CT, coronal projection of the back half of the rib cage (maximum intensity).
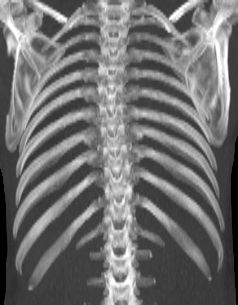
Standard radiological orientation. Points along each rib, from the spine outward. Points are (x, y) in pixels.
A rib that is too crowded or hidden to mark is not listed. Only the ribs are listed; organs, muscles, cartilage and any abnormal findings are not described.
Right 1st rib: (85, 10)
Right 2nd rib: (85, 20) (64, 32)
Right 3rd rib: (85, 35) (65, 45)
Right 4th rib: (84, 55) (63, 63)
Right 5th rib: (83, 74) (61, 83) (40, 98)
Right 6th rib: (82, 92) (61, 100) (40, 115)
Right 7th rib: (82, 114) (62, 123) (42, 136)
Right 8th rib: (84, 136) (63, 146) (44, 160)
Right 9th rib: (86, 158) (66, 172) (47, 186)
Right 10th rib: (88, 180) (68, 197) (48, 217)
Right 11th rib: (90, 211) (69, 233) (49, 256)
Right 12th rib: (90, 235)
Left 1st rib: (143, 9) (164, 18)
Left 2nd rib: (143, 20)
Left 3rd rib: (143, 35) (162, 42)
Left 4th rib: (142, 55) (163, 59)
Left 5th rib: (141, 73) (162, 76) (182, 87)
Left 6th rib: (140, 92) (161, 96) (182, 107)
Left 7th rib: (140, 113) (161, 117) (183, 127)
Left 8th rib: (141, 131) (163, 138) (185, 150)
Left 9th rib: (143, 151) (165, 161) (187, 175)
Left 10th rib: (146, 174) (168, 189) (189, 205)
Left 11th rib: (148, 204) (169, 225) (191, 248)
Left 12th rib: (148, 235)